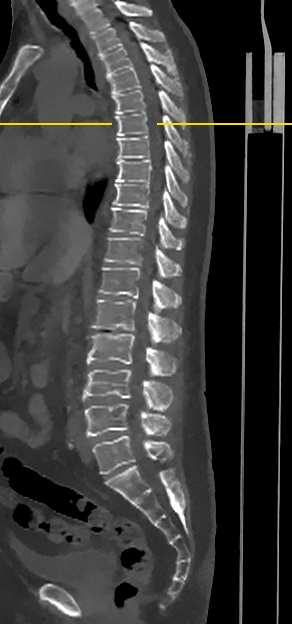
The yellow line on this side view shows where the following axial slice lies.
The slice is at T6.
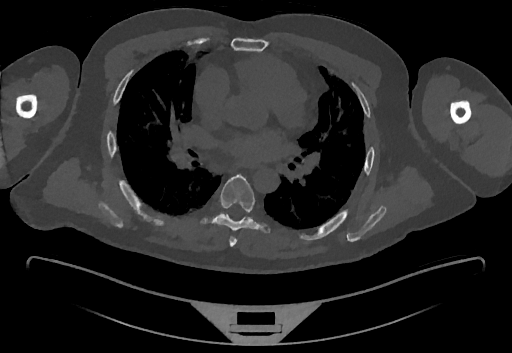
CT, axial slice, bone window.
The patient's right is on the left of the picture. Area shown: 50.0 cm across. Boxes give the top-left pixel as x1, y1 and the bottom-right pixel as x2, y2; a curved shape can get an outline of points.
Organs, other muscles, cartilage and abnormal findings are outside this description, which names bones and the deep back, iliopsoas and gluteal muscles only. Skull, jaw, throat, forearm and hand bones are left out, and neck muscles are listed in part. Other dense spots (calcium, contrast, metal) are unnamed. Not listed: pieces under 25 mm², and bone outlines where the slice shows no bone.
[{"structure": "part of T5", "location": "x1=230 y1=237 x2=235 y2=245"}, {"structure": "T6 vertebra", "location": "x1=219 y1=175 x2=254 y2=211 and x1=215 y1=215 x2=257 y2=230"}, {"structure": "left 4th rib", "location": "x1=352 y1=84 x2=370 y2=119"}, {"structure": "left 5th rib", "location": "x1=365 y1=147 x2=373 y2=177"}, {"structure": "left 6th rib", "location": "outline 341,212 345,212 344,220 325,236 308,240 298,237 298,235 313,233 317,227 327,223"}, {"structure": "right 4th rib", "location": "x1=112 y1=72 x2=131 y2=105"}, {"structure": "right 5th rib", "location": "x1=107 y1=132 x2=116 y2=159"}, {"structure": "right 6th rib", "location": "outline 118,178 130,187 149,217 167,223 155,225 151,220 144,219 138,214 124,196"}, {"structure": "sternum", "location": "x1=229 y1=37 x2=266 y2=51"}, {"structure": "left humerus", "location": "x1=450 y1=99 x2=472 y2=124"}, {"structure": "right humerus", "location": "x1=15 y1=93 x2=37 y2=118"}, {"structure": "left scapula", "location": "outline 382,206 386,211 380,221 361,237 350,241 347,235 358,231 368,218"}, {"structure": "right scapula", "location": "x1=100 y1=205 x2=122 y2=225"}, {"structure": "left deep back muscles", "location": "x1=240 y1=231 x2=282 y2=253"}, {"structure": "right deep back muscles", "location": "x1=184 y1=224 x2=228 y2=246"}]